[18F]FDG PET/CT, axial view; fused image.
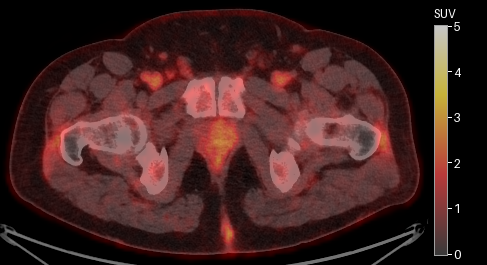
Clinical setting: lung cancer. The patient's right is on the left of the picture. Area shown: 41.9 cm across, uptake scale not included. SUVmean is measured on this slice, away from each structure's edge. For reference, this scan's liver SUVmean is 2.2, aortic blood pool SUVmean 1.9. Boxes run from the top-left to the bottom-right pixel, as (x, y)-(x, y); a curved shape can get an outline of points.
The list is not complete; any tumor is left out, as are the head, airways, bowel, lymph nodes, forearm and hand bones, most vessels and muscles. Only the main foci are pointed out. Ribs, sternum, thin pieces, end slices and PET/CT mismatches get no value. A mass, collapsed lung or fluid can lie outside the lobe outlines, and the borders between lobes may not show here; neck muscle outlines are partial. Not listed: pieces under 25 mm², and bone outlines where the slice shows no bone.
Pelvis.
Left femoral artery at (287, 72)-(294, 78). Right femoral artery at (140, 72)-(150, 80). The left femoral vein is at (271, 71)-(285, 85). The right femoral vein is at (148, 73)-(162, 87). The left gluteus maximus is at (247, 155)-(395, 226), SUVmean 0.5. The right gluteus maximus is at (48, 162)-(199, 231), SUVmean 0.5. Right gluteus medius at (54, 118)-(59, 124). Left iliopsoas (302, 82)-(336, 111): SUVmean 0.7. Right iliopsoas, (106, 81)-(136, 108), SUVmean 0.7. Left ischium (269, 140)-(299, 191): SUVmean 1.0. Left pubic bone, (218, 77)-(244, 118), SUVmean 1.2. Right ischium (136, 145)-(167, 194): SUVmean 1.1. Right pubic bone, (183, 78)-(215, 118), SUVmean 1.4. Left femur (292, 114)-(379, 159): SUVmean 0.6. Right femur (60, 112)-(147, 165): SUVmean 0.7.